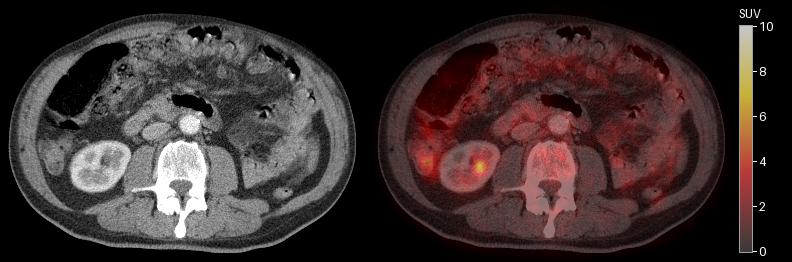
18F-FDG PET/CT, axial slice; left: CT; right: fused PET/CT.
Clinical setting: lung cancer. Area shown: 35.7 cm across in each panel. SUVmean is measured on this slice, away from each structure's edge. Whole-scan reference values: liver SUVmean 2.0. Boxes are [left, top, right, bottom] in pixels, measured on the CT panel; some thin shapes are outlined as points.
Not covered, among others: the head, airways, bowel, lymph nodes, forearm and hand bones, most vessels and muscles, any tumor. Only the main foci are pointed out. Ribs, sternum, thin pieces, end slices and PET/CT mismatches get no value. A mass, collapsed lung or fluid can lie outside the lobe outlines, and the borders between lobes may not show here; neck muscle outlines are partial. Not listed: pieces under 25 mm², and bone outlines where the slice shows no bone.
Abdomen.
| Structure | Location | Uptake |
|---|---|---|
| right kidney | [70, 141, 129, 191] | SUVmean about 2.1, similar to the liver |
| aorta | [178, 115, 199, 132] | SUVmean about 1.7, similar to the liver |
| inferior vena cava | [143, 123, 169, 139] | SUVmean about 1.7, similar to the liver |
| left deep back muscles | [189, 200, 255, 237] | SUVmean about 0.8 |
| right deep back muscles | [101, 198, 174, 236] | SUVmean about 0.7 |
| left psoas | [207, 147, 235, 191] | SUVmean about 0.8 |
| right psoas | [124, 146, 152, 188] | SUVmean about 0.8 |
| vertebrae (parts of two levels) | [132, 141, 206, 213] and [167, 197, 179, 213] and [175, 198, 199, 236] | SUVmean about 2.2 |
On PET there is increased uptake at [105, 159, 116, 172], in or next to the right kidney (peak SUV 7.1 in this picture).
Further areas of uptake in the abdomen or pelvis: [53, 157, 63, 166]; peak SUV 4.9 in this picture.